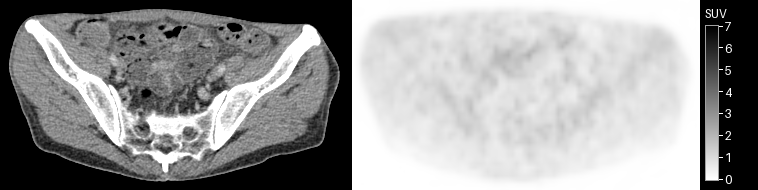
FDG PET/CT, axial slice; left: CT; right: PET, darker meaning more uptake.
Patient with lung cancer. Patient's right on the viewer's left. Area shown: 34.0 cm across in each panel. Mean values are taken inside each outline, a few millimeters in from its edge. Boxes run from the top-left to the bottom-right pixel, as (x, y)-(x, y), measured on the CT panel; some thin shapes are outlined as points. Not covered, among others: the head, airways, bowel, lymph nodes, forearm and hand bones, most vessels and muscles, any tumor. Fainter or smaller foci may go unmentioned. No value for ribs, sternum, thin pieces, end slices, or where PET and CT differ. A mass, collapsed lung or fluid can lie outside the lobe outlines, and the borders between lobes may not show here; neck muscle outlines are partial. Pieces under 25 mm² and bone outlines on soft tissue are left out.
Pelvis.
Anatomy and uptake:
Left iliac artery: (217, 62)-(224, 73)
Right iliac artery: (110, 52)-(116, 64)
Left iliac vein: (211, 69)-(221, 79)
Right iliac vein: (114, 60)-(123, 70)
Left deep back muscles: (173, 160)-(196, 175); SUVmean about 0.7
Right deep back muscles: (133, 156)-(160, 173); SUVmean about 0.7
Left gluteus maximus: outline (290, 123) (301, 123) (303, 130) (293, 138) (251, 148) (223, 164) (210, 164) (216, 154) (251, 129); SUVmean about 0.6
Right gluteus maximus: outline (44, 109) (62, 122) (87, 129) (94, 136) (112, 143) (126, 156) (127, 164) (54, 138) (40, 124) (39, 111); SUVmean about 0.6
Left gluteus medius: outline (318, 60) (326, 68) (326, 81) (317, 105) (309, 113) (247, 124) (248, 119) (268, 102) (306, 82); SUVmean about 0.8
Right gluteus medius: outline (19, 51) (26, 54) (33, 67) (53, 88) (89, 109) (92, 121) (74, 121) (37, 105) (17, 81) (14, 56); SUVmean about 0.8
Left gluteus minimus: outline (308, 49) (313, 51) (313, 61) (306, 78) (281, 95) (262, 101) (268, 91) (288, 78); SUVmean about 0.9
Right gluteus minimus: outline (30, 37) (49, 64) (75, 88) (78, 98) (57, 87) (37, 67) (28, 53) (27, 39); SUVmean about 0.8
Left iliopsoas: (225, 36)-(293, 84); SUVmean about 0.9
Right iliopsoas: (54, 29)-(107, 75); SUVmean about 0.9
Left ilium: outline (304, 26) (312, 26) (320, 42) (307, 48) (286, 79) (259, 96) (229, 138) (214, 148) (217, 112) (225, 94) (234, 86) (263, 77) (301, 35); SUVmean about 1.2
Right ilium: outline (28, 20) (38, 20) (79, 68) (98, 77) (107, 86) (118, 119) (116, 139) (113, 141) (107, 135) (76, 86) (53, 67) (45, 49) (25, 27); SUVmean about 1.1
Sacrum: outline (113, 91) (126, 111) (138, 117) (132, 128) (142, 139) (150, 135) (147, 117) (151, 114) (165, 119) (195, 116) (206, 111) (221, 94) (223, 99) (213, 119) (212, 147) (205, 148) (200, 159) (190, 155) (177, 158) (167, 165) (165, 172) (162, 163) (150, 153) (133, 153) (121, 142) (121, 119); SUVmean about 1.0